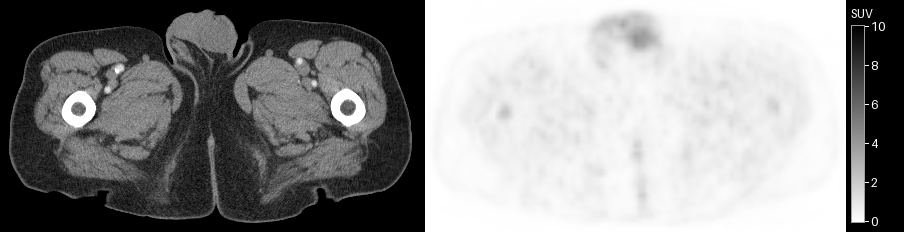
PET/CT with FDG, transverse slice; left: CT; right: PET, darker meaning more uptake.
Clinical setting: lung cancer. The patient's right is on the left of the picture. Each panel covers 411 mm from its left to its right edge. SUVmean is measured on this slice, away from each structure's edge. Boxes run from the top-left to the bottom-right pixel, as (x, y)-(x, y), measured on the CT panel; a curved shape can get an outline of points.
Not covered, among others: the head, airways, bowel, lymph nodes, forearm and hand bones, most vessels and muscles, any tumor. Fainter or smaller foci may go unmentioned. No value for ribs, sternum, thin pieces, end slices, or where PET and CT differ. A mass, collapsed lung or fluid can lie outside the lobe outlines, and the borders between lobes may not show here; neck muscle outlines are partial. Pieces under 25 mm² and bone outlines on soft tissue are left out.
Upper thighs.
[{"structure": "left gluteus maximus", "location": "(281, 139)-(360, 183)", "uptake": "SUVmean 0.7"}, {"structure": "right gluteus maximus", "location": "(64, 141)-(136, 178)", "uptake": "SUVmean 0.6"}, {"structure": "left femur", "location": "(331, 89)-(365, 126)", "uptake": "SUVmean 1.0"}, {"structure": "right femur", "location": "(62, 91)-(95, 127)", "uptake": "SUVmean 1.1"}]